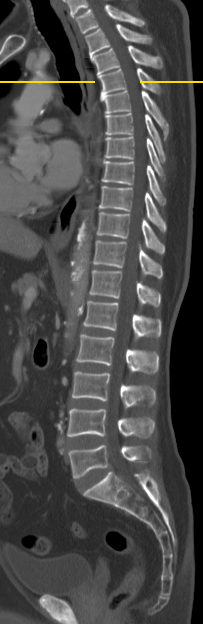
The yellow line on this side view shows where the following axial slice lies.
The line runs through the body of T4.
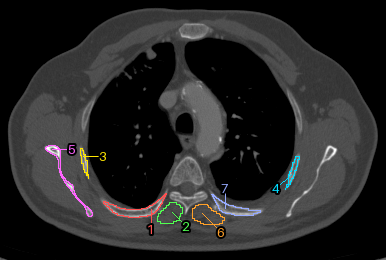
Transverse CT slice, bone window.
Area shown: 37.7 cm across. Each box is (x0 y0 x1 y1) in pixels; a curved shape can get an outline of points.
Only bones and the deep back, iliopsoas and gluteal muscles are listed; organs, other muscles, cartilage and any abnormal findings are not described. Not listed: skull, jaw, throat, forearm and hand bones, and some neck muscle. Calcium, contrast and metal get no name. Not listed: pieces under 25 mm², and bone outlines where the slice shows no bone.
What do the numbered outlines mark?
1: right 5th rib
2: right deep back muscles
3: right 4th rib
4: left 4th rib
5: right scapula
6: left deep back muscles
7: left 5th rib
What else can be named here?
T4 vertebra: (171 156 204 186) and (169 193 207 212)
Left 3rd rib: (288 91 301 133)
Right 3rd rib: (81 100 93 132)
Sternum: (179 23 209 39)
Left scapula: outline 328,145 336,148 335,154 321,165 314,184 295,203 287,217 286,213 292,202 314,180 316,170